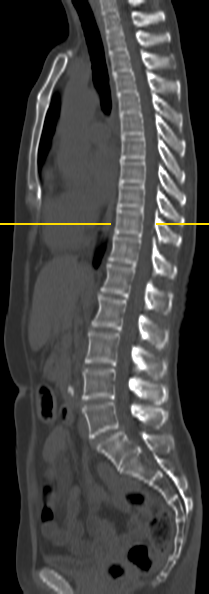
The yellow line on this side view shows where the following axial slice lies.
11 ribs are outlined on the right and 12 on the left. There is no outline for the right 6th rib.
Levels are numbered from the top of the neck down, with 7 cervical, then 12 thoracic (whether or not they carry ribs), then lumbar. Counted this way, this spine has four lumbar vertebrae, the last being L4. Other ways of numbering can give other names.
The slice is at T10.
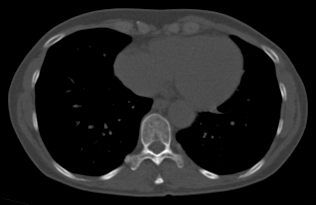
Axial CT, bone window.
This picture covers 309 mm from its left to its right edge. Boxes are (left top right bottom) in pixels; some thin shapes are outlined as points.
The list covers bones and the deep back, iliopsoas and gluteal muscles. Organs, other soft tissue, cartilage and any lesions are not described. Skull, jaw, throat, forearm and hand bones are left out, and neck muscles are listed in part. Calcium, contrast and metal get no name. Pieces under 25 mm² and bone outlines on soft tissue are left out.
Part of T9 at (155 175 163 183). T10 vertebra at (130 113 183 169). The left deep back muscles are at (162 163 203 185). Right deep back muscles at (118 163 154 186). Right ribs: (44 33 63 46) and (31 70 38 86) and (33 112 37 131) and (54 163 87 180) and (101 167 121 179). Left ribs at (262 46 278 62) and (279 83 286 100) and (276 120 281 136) and (238 161 263 177) and (199 169 217 177).